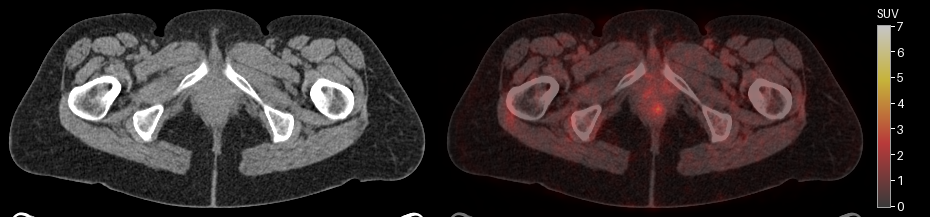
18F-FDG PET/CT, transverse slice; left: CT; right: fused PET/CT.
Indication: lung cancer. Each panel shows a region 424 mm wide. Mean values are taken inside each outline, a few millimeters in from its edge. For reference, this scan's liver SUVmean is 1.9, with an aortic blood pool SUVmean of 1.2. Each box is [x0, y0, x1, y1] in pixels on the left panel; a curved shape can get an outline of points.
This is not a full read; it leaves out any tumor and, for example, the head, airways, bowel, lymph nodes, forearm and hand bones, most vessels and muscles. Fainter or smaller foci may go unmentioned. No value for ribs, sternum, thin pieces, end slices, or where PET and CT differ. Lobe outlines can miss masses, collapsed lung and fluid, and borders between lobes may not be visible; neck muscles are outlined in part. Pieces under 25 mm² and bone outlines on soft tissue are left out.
Pelvic level.
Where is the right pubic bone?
Outline 202,63 206,64 206,73 191,85 185,86 176,93 176,89 182,80 187,75 192,74.
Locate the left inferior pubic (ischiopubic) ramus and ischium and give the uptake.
Outline 227,63 246,80 262,103 291,115 292,129 287,139 273,140 275,134 264,109 225,76 222,69; SUVmean about 0.8.
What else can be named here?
Left femur: [310, 78, 354, 119]; SUVmean about 0.7
Right femur: [68, 76, 120, 119]; SUVmean about 0.5
Left iliopsoas: [307, 70, 318, 80]
Right gluteus maximus: outline 70,117 142,143 177,147 186,152 186,168 172,171 96,148 68,128 65,121; SUVmean about 0.6
Left gluteus maximus: [242, 121, 360, 176]; SUVmean about 0.6
Right ischium: [133, 104, 163, 140]; SUVmean about 0.8
Right iliopsoas: [108, 63, 123, 76]